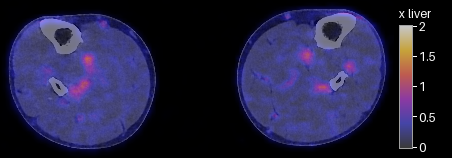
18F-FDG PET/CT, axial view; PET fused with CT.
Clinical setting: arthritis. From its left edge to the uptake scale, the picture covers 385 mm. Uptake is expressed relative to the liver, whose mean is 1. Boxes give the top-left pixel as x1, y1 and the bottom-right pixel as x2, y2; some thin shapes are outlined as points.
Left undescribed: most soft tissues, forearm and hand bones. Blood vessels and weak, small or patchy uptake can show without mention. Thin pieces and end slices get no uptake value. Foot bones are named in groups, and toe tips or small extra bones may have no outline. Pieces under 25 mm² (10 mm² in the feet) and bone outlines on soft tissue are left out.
The slice passes through the lower legs.
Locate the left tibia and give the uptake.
At x1=315 y1=13 x2=355 y2=48; mean uptake 0.1 times the liver's.
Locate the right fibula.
At x1=49 y1=77 x2=67 y2=96.
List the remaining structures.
Left fibula: x1=330 y1=71 x2=346 y2=90
Right tibia: x1=40 y1=19 x2=82 y2=53; mean uptake 0.1 times the liver's
A focus of increased uptake lies in the left lower leg, next to the left fibula, at x1=317 y1=85 x2=327 y2=89; peak uptake 1.1 times the liver's mean. A blood vessel, other physiologic uptake, inflammation or a lesion can look like this.